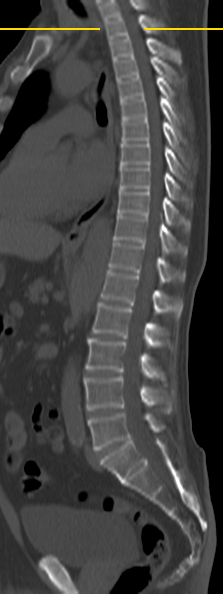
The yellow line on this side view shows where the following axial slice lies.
The line runs through the body of T2.
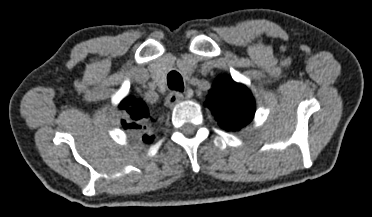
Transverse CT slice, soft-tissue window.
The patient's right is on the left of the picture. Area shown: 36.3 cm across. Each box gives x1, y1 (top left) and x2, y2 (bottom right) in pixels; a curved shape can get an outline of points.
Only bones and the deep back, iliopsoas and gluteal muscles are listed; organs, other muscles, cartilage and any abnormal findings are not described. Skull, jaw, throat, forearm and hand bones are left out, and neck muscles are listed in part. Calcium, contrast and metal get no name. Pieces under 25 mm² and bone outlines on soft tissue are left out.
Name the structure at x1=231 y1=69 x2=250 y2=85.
Left 1st rib.
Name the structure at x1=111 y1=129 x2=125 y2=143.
Right 2nd rib.
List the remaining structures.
Left scapula: outline 306,98 314,98 319,104 307,121 309,166 304,165 302,152 295,143 281,150 263,149 266,143 272,145 291,135 298,104
Right 1st rib: x1=113 y1=83 x2=128 y2=105
Left 2nd rib: x1=254 y1=109 x2=267 y2=125
Right deep back muscles: x1=159 y1=144 x2=187 y2=169
Part of T3: x1=214 y1=138 x2=224 y2=148
Right clavicle: x1=135 y1=40 x2=162 y2=63
Left 3rd rib: x1=215 y1=129 x2=240 y2=145
Left deep back muscles: x1=199 y1=143 x2=222 y2=166
Right scapula: outline 57,133 70,134 77,152 98,173 103,171 108,176 132,167 140,172 132,170 108,180 100,176 94,182 94,192 85,194 83,190 90,180 90,172 76,160 68,144 54,142
Left clavicle: x1=191 y1=36 x2=220 y2=56
T2 vertebra: x1=173 y1=101 x2=201 y2=126 and outline 206,130 207,136 196,146 195,159 198,171 194,171 185,147 171,137 175,133 190,140 197,133 204,133
Right 3rd rib: x1=149 y1=141 x2=161 y2=153